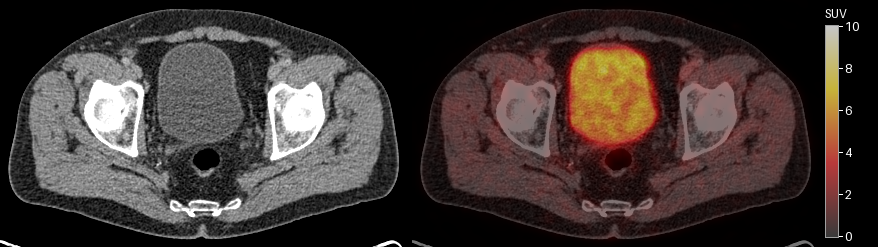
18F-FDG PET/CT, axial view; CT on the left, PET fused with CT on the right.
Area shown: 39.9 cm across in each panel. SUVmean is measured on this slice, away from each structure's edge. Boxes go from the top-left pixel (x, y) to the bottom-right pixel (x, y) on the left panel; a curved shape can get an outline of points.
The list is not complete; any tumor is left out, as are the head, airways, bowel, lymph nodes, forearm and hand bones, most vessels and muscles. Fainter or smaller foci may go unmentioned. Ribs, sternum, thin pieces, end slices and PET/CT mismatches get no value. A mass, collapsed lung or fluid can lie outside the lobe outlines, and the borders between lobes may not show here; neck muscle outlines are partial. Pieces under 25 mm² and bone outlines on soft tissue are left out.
Pelvic level.
The urinary bladder is at (158, 44) to (243, 142), peak SUV 7.8 in this picture. The left external iliac or femoral artery is at (282, 58) to (292, 66). The right external iliac or femoral artery is at (122, 58) to (130, 65). Left external iliac or femoral vein: (268, 62) to (281, 80). The right external iliac or femoral vein is at (128, 64) to (142, 77). The left gluteus maximus is at (239, 161) to (370, 217), SUVmean 0.7. Right gluteus maximus (39, 156) to (172, 218): SUVmean 0.7. Left gluteus medius (307, 93) to (378, 165): SUVmean 0.9. The right gluteus medius is at (29, 92) to (73, 161), SUVmean 0.9. Left gluteus minimus outline (342, 86) (349, 86) (353, 93) (346, 123) (329, 143) (307, 151) (330, 120) (337, 92): SUVmean 1.0. Right gluteus minimus outline (63, 89) (70, 93) (73, 109) (85, 128) (102, 146) (83, 143) (66, 128) (59, 109): SUVmean 1.0. The left iliopsoas is at (282, 56) to (338, 85), SUVmean 0.9. The right iliopsoas is at (74, 53) to (129, 83), SUVmean 1.1. The left ilium and acetabulum are at (268, 82) to (324, 158), SUVmean 0.6. Right ilium and acetabulum (85, 79) to (144, 155): SUVmean 0.6. Sacrum (170, 198) to (239, 215): SUVmean 0.5. Left femur at (298, 109) to (305, 118). Right femur: (97, 100) to (117, 123).